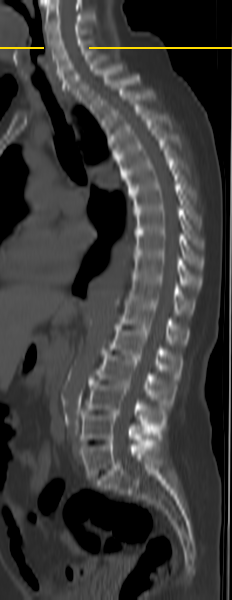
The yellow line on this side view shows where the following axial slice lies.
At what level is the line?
The line crosses the C4 vertebral body.
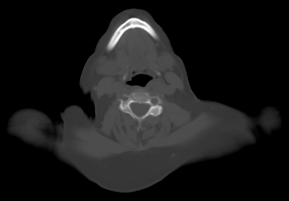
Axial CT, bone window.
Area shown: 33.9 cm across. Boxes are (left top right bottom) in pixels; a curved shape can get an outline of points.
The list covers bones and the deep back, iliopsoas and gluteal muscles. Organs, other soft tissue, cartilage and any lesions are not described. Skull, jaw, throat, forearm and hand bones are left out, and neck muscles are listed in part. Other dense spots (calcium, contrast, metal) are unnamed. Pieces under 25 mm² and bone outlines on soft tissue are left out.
[{"structure": "C4 vertebra", "location": "outline 141,92 155,95 161,102 157,108 156,98 150,99 153,105 151,108 148,103 129,104 131,111 138,117 149,111 141,121 141,128 137,129 138,121 120,108 119,98 124,93 129,95"}, {"structure": "part of C5", "location": "(149 106 160 116)"}]